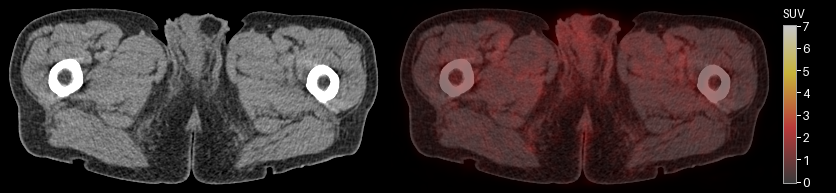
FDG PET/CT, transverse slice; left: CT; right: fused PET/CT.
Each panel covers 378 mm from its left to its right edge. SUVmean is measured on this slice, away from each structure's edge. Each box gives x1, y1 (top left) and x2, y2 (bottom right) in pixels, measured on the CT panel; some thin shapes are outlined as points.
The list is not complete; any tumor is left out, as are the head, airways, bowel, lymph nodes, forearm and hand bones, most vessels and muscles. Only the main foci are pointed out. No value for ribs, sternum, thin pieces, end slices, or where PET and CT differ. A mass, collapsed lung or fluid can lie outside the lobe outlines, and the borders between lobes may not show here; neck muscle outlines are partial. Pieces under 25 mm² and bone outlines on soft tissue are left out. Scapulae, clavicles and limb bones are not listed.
Upper thighs.
Outlined structures:
Left gluteus maximus: x1=248 y1=114 x2=333 y2=160; mean SUV 0.6
Right gluteus maximus: x1=49 y1=110 x2=141 y2=164; mean SUV 0.6